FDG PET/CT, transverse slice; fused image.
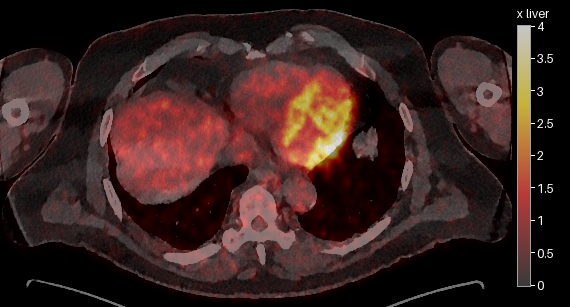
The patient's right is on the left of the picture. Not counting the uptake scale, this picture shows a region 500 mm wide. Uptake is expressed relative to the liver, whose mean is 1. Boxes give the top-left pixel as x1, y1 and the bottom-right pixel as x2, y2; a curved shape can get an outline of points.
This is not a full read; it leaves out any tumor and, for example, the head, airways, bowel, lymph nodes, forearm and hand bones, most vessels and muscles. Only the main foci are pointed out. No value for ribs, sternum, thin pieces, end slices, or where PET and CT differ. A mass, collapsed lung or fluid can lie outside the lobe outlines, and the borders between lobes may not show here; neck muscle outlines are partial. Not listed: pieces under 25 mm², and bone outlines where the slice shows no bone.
Level of the lung bases and upper abdomen.
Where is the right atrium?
At x1=234 y1=123 x2=253 y2=145.
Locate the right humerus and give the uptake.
At x1=1 y1=98 x2=28 y2=124; mean uptake 0.2 times the liver's.
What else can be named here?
Right ribs: x1=132 y1=60 x2=151 y2=79 and x1=100 y1=108 x2=113 y2=145 and x1=103 y1=179 x2=120 y2=218 and outline 230,228 233,230 228,234 225,244 200,260 181,264 163,256 166,253 182,254 203,248 219,241
Right deep back muscles: x1=204 y1=245 x2=254 y2=275; mean uptake 0.4 times the liver's
Vertebrae (parts of two levels): x1=228 y1=186 x2=291 y2=250 and x1=257 y1=245 x2=263 y2=262; mean uptake 0.6 times the liver's
Left lower lobe: x1=299 y1=112 x2=404 y2=241; mean uptake 0.3 times the liver's
Right middle lobe: x1=136 y1=72 x2=154 y2=86
Left ventricle: x1=284 y1=79 x2=337 y2=152; mean uptake 1.9 times the liver's
Left humerus: x1=476 y1=81 x2=503 y2=106; mean uptake 0.3 times the liver's
Myocardium: x1=271 y1=66 x2=350 y2=164; mean uptake 2.2 times the liver's
Aorta: x1=284 y1=179 x2=317 y2=210; mean uptake 0.7 times the liver's
Right lower lobe: outline 109,147 114,159 112,172 115,181 133,201 144,207 174,204 188,198 202,182 222,168 243,165 248,172 229,193 225,215 212,236 192,249 178,249 138,226 127,215 110,180; mean uptake 0.3 times the liver's
Left deep back muscles: x1=268 y1=245 x2=316 y2=272; mean uptake 0.3 times the liver's
Liver: x1=110 y1=90 x2=229 y2=204; mean uptake on this slice 1.0 times the whole liver's mean
Right ventricle: x1=231 y1=60 x2=314 y2=130; mean uptake 0.8 times the liver's
Left upper lobe: x1=368 y1=81 x2=395 y2=115
Sternum: x1=247 y1=50 x2=263 y2=58
Left ribs: x1=356 y1=56 x2=374 y2=76 and x1=398 y1=103 x2=411 y2=130 and x1=401 y1=160 x2=411 y2=188 and outline 386,217 390,217 390,221 384,229 364,244 342,255 320,249 340,247 359,239
Inferior vena cava: x1=222 y1=144 x2=251 y2=163; mean uptake 0.8 times the liver's